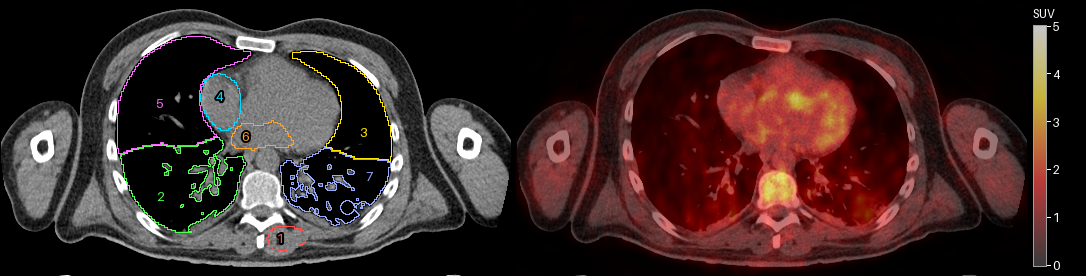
FDG PET/CT, axial view; CT on the left, PET fused with CT on the right.
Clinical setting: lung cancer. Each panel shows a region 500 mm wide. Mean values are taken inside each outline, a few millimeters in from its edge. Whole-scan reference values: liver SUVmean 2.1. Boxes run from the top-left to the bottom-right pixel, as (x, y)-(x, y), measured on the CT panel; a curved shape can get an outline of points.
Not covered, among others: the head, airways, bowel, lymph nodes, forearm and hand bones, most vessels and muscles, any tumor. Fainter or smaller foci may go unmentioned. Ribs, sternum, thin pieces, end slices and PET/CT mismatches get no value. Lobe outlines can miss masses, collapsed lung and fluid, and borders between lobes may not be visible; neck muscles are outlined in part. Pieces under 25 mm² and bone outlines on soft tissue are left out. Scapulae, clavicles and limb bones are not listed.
The slice passes through the chest.
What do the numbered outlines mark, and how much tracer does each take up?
1: left paraspinal muscles, mean SUV 1.0
2: lower lobe of the right lung, mean SUV 1.0, below the liver
3: upper lobe of the left lung, mean SUV 0.5, well below the liver
4: right atrium, mean SUV 1.5, below the liver
5: middle lobe of the right lung, mean SUV 0.6, well below the liver
6: left atrium, mean SUV 1.8, similar to the liver
7: lower lobe of the left lung, mean SUV 1.1, below the liver
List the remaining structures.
Heart muscle: outline (306, 79) (330, 82) (339, 96) (340, 112) (333, 132) (322, 144) (298, 150) (294, 142) (314, 136) (323, 125) (328, 116) (328, 96) (319, 87) (306, 88) (288, 102) (277, 101) (272, 94); mean SUV 2.2, similar to the liver
Left ventricle: (266, 88)-(328, 141); mean SUV 2.1, similar to the liver
Right ventricle: (238, 57)-(308, 93); mean SUV 1.5, below the liver
Aorta: (255, 148)-(279, 170) and (243, 96)-(259, 112); mean SUV 1.6, below the liver
Right paraspinal muscles: (214, 226)-(256, 250); mean SUV 0.8
Sternum: (236, 36)-(274, 51)
Vertebrae (parts of two levels): (243, 171)-(280, 208) and (240, 216)-(282, 230) and (257, 234)-(263, 247); mean SUV 3.0
Right ribs: (141, 32)-(176, 56) and (109, 102)-(116, 121) and (107, 142)-(116, 159) and (114, 173)-(126, 193) and (138, 213)-(165, 238)
Left ribs: (351, 60)-(379, 88) and (391, 123)-(397, 141) and (391, 156)-(400, 170) and (383, 180)-(396, 198) and (360, 205)-(380, 229)